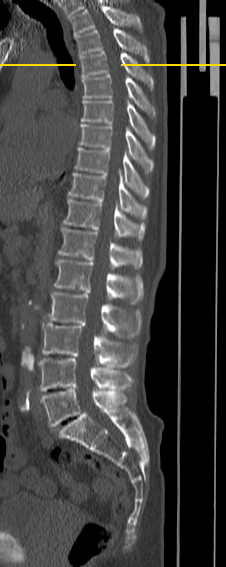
The yellow line on this side view shows where the following axial slice lies.
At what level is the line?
The line runs through the body of T5.
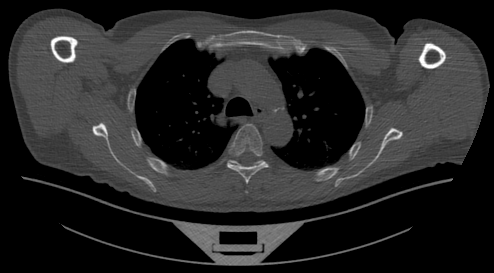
Transverse CT slice, bone window.
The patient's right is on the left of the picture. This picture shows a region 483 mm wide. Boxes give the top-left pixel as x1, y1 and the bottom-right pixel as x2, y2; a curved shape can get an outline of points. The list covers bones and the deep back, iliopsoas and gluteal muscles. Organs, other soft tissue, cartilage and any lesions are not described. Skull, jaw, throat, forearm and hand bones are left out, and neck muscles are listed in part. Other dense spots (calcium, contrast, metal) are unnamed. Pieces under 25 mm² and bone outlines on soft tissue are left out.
T5 vertebra at x1=230 y1=124 x2=262 y2=155 and outline 230,161 231,164 239,164 243,167 264,161 269,166 254,172 246,181 238,171 226,166. The left 1st rib is at x1=298 y1=44 x2=305 y2=52. Left 2nd rib: x1=327 y1=47 x2=347 y2=67. The left 3rd rib is at x1=365 y1=107 x2=372 y2=126. Left 4th rib: x1=350 y1=142 x2=359 y2=160. Left 5th rib: x1=314 y1=169 x2=336 y2=180. Right 2nd rib: x1=162 y1=33 x2=189 y2=51. Right 3rd rib: x1=128 y1=90 x2=135 y2=111. Right 4th rib at x1=131 y1=129 x2=141 y2=146. Right 5th rib at x1=148 y1=158 x2=167 y2=175. The sternum is at x1=216 y1=30 x2=283 y2=50. Left humerus: x1=418 y1=42 x2=446 y2=69. The right humerus is at x1=50 y1=35 x2=77 y2=62. The left scapula is at outline 391,128 401,131 401,136 389,141 377,158 359,174 335,185 338,177 355,174 373,159 385,134. The right scapula is at outline 101,122 105,125 109,144 115,156 136,174 148,178 155,190 121,165 110,152 106,141 93,133 92,127. Left deep back muscles: x1=253 y1=170 x2=287 y2=194. The right deep back muscles are at x1=210 y1=172 x2=241 y2=194.